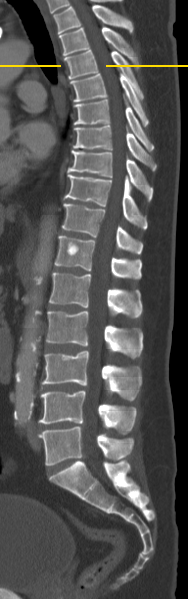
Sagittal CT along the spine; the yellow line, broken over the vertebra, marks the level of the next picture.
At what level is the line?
Level: T5.
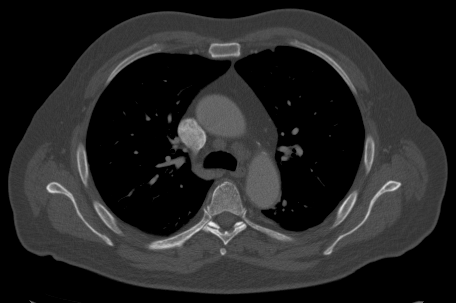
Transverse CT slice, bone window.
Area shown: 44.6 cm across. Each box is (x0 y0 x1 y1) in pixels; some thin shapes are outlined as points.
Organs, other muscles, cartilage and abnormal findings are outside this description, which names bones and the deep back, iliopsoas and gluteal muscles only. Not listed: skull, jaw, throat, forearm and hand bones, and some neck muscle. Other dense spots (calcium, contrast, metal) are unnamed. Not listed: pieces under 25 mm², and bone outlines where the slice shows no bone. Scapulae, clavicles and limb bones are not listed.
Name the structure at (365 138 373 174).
Left 4th rib.
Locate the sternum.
At (209 42 239 57).
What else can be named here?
Right 3rd rib: outline 154,44 158,46 158,51 132,60 106,83 109,75 118,64
Right 5th rib: outline 95,203 101,204 114,218 114,222 122,234 115,233 106,225 95,210
Left deep back muscles: (231 232 273 256)
Part of T6: (208 221 219 228) and (234 221 242 225)
Right 4th rib: (77 147 88 186)
Left 6th rib: (243 213 284 241)
Left 5th rib: outline 354,192 356,194 355,202 344,219 335,227 329,228 336,222 340,206
T5 vertebra: (208 181 242 214) and outline 242,223 245,224 244,230 235,234 227,243 223,242 216,234 203,228 208,226 209,228 218,229 220,232 230,232
Right 6th rib: outline 205,209 209,214 207,221 182,246 151,247 155,241 173,237 192,227 202,218
Left 3rd rib: outline 291,41 298,41 312,49 319,50 335,61 347,75 351,85 355,87 356,93 351,90 342,75 327,60 308,49 291,43
Part of T4: (220 248 225 254)
Right deep back muscles: (182 235 219 257)